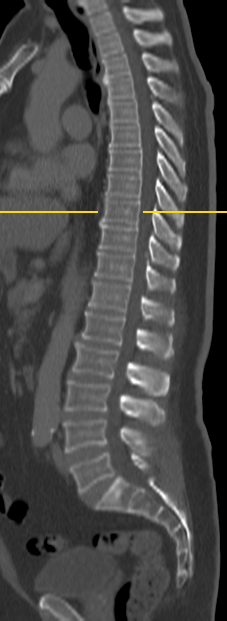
The yellow line on this side view shows where the following axial slice lies.
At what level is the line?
The slice is at T9.
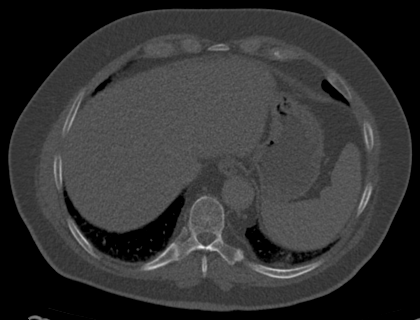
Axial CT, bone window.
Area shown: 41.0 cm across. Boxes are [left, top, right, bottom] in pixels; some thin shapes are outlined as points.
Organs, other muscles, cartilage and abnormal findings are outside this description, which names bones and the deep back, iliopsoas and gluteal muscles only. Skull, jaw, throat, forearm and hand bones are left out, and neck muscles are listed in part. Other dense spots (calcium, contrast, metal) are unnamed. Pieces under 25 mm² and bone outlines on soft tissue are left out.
The part of T8 is at [202, 256, 206, 271]. T9 vertebra: [176, 195, 235, 264]. Left 6th rib: [329, 74, 351, 99]. The left 7th rib is at [364, 123, 372, 150]. Left 8th rib at [356, 183, 371, 216]. Left 9th rib: outline 235,249 242,252 246,261 273,269 295,269 320,262 298,275 276,278 252,269 243,261 237,261. The right 6th rib is at [62, 92, 83, 134]. The right 7th rib is at [55, 157, 61, 190]. The right 8th rib is at [69, 220, 98, 258]. Right 9th rib: outline 183,228 186,228 187,235 182,239 173,260 158,267 142,268 155,260 177,239. Sternum: [210, 44, 227, 50]. Left deep back muscles: [209, 257, 254, 285]. The right deep back muscles are at [162, 256, 200, 282].